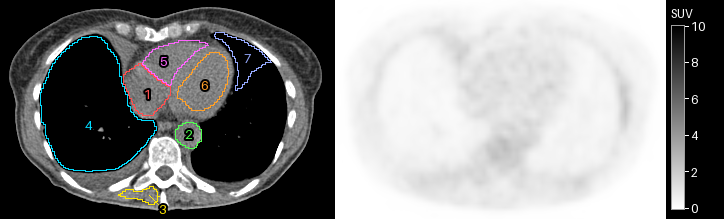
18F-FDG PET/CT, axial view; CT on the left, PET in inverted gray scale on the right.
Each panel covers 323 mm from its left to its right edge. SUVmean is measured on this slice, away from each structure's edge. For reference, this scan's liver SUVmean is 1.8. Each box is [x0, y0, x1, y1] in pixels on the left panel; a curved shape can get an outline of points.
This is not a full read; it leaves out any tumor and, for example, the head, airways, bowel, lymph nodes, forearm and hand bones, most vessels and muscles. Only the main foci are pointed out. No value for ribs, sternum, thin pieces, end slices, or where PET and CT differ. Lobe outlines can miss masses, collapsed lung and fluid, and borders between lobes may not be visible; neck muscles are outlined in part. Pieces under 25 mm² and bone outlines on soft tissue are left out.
Thoracic level.
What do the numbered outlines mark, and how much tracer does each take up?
1: right atrium, mean SUV 1.2, below the liver
2: aorta, mean SUV 1.6, similar to the liver
3: right paraspinal muscles, mean SUV 0.9
4: lower lobe of the right lung, mean SUV 0.4, well below the liver
5: right ventricle, mean SUV 1.2, below the liver
6: left ventricle, mean SUV 1.2, below the liver
7: upper lobe of the left lung, mean SUV 0.4, well below the liver
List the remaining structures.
Lower lobe of the left lung: [191, 63, 285, 184]; mean SUV 0.5, well below the liver
Heart muscle: outline 209,45 224,46 230,52 234,62 234,84 230,98 216,115 197,118 191,111 210,108 225,91 229,76 226,57 219,51 209,51 177,86 176,96 171,85 178,69 195,52; mean SUV 1.1, below the liver
Left atrium: [174, 99, 190, 111]
IVC: [132, 105, 157, 118]
Left paraspinal muscles: [168, 188, 214, 204]; mean SUV 0.8
Sternum: [145, 27, 167, 41]
Vertebrae (parts of two levels): [134, 137, 191, 192] and [160, 191, 167, 205]; mean SUV 2.1
Right ribs: [46, 42, 68, 64] and [34, 86, 40, 99] and [35, 112, 39, 128] and [45, 142, 53, 159] and [61, 173, 91, 192] and [109, 177, 133, 190]
Left ribs: [259, 46, 279, 65] and [286, 82, 294, 98] and [288, 111, 294, 127] and [274, 143, 282, 162] and [182, 166, 213, 192] and [231, 180, 256, 196]